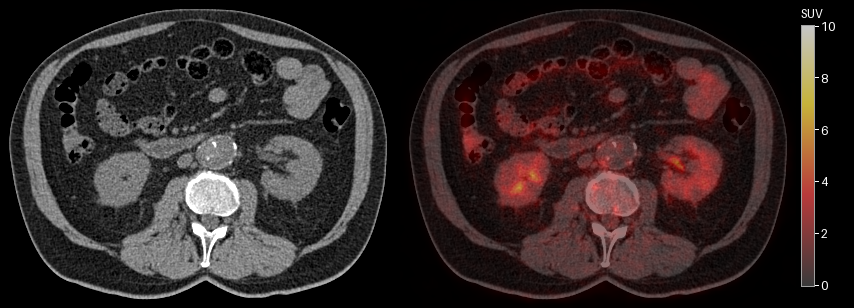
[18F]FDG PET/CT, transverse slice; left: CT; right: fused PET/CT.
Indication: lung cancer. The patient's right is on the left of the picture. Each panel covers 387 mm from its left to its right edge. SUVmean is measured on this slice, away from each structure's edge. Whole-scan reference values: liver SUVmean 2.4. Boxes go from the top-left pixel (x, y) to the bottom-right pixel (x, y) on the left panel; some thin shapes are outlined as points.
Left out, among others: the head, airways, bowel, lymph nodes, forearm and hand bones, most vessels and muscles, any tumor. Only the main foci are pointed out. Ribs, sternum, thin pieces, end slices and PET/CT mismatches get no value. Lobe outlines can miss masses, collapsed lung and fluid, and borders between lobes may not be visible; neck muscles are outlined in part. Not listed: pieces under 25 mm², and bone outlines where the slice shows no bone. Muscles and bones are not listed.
The slice passes through the abdomen.
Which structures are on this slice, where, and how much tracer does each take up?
Left kidney, (261, 136) to (321, 199), SUVmean 2.6, similar to the liver. Right kidney (94, 153) to (150, 206): SUVmean 2.8, above the liver. Aorta (196, 134) to (237, 169): SUVmean 1.2, below the liver. Inferior vena cava: (178, 153) to (192, 167).
Increased uptake in or close to the left kidney lies at (272, 158) to (282, 168); peak SUV 5.4 in this picture. Increased uptake in or close to the right kidney lies at (111, 181) to (123, 192) and (128, 169) to (139, 180); highest among them: peak SUV 6.0 in this picture.